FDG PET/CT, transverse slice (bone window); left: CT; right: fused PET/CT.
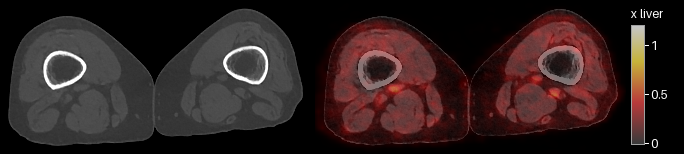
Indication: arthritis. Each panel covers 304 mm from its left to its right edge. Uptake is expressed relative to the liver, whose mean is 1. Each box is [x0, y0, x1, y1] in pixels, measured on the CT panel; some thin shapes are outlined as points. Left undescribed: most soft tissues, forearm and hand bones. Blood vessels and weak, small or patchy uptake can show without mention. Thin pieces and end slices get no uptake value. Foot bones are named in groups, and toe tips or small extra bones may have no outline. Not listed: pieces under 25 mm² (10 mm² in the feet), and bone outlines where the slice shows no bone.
The slice passes through the thighs.
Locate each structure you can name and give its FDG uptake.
Left femur, [223, 44, 268, 84], mean uptake 0.1 times the liver's. The right femur is at [42, 48, 87, 89], mean uptake 0.1 times the liver's.